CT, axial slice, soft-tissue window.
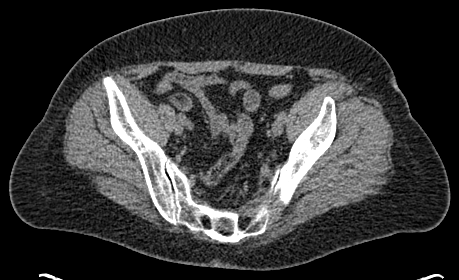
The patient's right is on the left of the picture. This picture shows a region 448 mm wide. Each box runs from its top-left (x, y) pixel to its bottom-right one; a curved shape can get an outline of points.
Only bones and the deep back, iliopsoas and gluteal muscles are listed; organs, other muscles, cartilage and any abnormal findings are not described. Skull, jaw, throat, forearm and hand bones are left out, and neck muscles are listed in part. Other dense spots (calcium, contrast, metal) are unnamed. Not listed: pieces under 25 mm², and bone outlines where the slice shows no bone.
Pelvic level.
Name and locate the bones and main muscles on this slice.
Anatomy:
Left ilium: outline (326, 97) (331, 97) (334, 102) (336, 127) (333, 139) (303, 174) (288, 201) (280, 201) (280, 191) (275, 192) (275, 186) (281, 168) (289, 161) (295, 140) (317, 118)
Right ilium: outline (106, 77) (111, 77) (122, 93) (132, 119) (162, 149) (166, 159) (163, 168) (173, 193) (174, 222) (161, 215) (150, 195) (140, 157) (113, 127) (104, 85)
Sacrum: outline (167, 163) (173, 163) (185, 176) (190, 199) (215, 211) (236, 214) (238, 230) (245, 231) (263, 205) (266, 206) (268, 219) (263, 232) (243, 236) (234, 242) (220, 241) (202, 230) (192, 230) (178, 222) (175, 188) (167, 172) and (272, 176) to (277, 187)
Left gluteus maximus: outline (364, 177) (377, 180) (377, 188) (370, 195) (323, 210) (283, 235) (269, 235) (269, 231) (309, 194)
Right gluteus maximus: outline (93, 176) (109, 177) (136, 189) (162, 221) (173, 229) (149, 221) (98, 192) (90, 182)
Left gluteus medius: (309, 106) to (388, 185)
Right gluteus medius: (64, 100) to (143, 185)
Left gluteus minimus: outline (346, 103) (354, 103) (359, 108) (353, 139) (342, 152) (320, 162) (320, 157) (340, 132) (340, 111)
Right gluteus minimus: outline (97, 88) (102, 89) (105, 96) (112, 127) (132, 153) (127, 153) (100, 132) (90, 107) (90, 96)
Left iliopsoas: (284, 80) to (343, 135)
Right iliopsoas: (121, 82) to (174, 142)